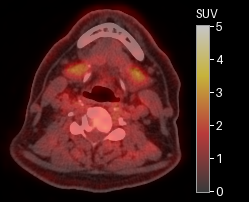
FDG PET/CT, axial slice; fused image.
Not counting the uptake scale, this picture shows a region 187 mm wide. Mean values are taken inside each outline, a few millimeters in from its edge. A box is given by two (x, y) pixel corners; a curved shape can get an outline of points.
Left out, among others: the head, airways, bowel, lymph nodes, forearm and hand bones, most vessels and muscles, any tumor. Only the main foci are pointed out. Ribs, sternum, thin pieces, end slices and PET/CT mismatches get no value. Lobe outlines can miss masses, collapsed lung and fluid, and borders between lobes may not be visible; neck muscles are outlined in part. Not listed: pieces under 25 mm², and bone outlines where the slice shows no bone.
Level of the middle cervical spine.
On this slice:
- Cervical vertebrae (parts of two levels): (88, 107)-(110, 129) and (71, 116)-(90, 135) and (118, 118)-(125, 124) and (101, 122)-(110, 131) and (106, 129)-(122, 137) and (108, 132)-(124, 140)
A focus of increased uptake lies at the level of the middle of the neck, left of the midline, in front of the spine, at (133, 70)-(139, 77); SUV up to 2.8 here.